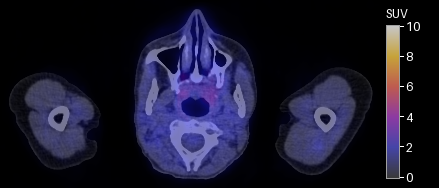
PET/CT with FDG, axial slice; PET fused with CT.
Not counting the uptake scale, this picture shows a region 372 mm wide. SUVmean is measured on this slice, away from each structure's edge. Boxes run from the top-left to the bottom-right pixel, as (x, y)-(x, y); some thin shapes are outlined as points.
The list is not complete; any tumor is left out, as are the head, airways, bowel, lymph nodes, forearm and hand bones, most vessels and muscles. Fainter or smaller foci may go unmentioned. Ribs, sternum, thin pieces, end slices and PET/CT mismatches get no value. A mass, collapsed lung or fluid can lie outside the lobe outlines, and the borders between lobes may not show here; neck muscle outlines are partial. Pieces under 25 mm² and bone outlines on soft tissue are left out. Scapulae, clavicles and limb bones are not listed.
Level of the upper cervical spine.
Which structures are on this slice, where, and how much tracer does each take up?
Cervical vertebra: (169, 119)-(220, 170); SUVmean 1.7